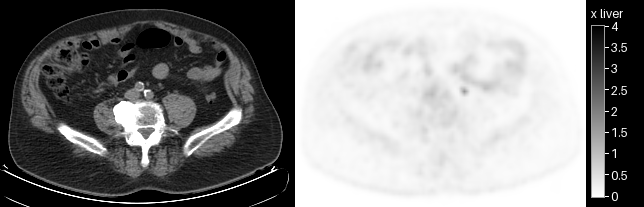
[18F]FDG PET/CT, axial view; left: CT; right: PET, darker meaning more uptake.
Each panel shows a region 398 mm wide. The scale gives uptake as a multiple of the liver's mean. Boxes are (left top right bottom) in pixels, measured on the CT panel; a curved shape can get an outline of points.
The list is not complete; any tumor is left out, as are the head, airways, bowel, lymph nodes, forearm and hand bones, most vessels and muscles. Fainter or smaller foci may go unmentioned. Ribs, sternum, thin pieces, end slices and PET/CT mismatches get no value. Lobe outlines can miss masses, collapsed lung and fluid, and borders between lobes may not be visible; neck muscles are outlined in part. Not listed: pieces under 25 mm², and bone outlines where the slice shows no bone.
Lower abdomen, at the iliac crests.
Anatomy and uptake:
Left common iliac artery: (144 90 153 99)
Right common iliac artery: (135 82 143 91)
Left deep back muscles: (150 147 180 174); mean uptake 0.2 times the liver's
Right deep back muscles: (109 146 140 175); mean uptake 0.2 times the liver's
Left gluteus medius: (196 129 237 156); mean uptake 0.2 times the liver's
Right gluteus medius: (65 144 94 157)
Left psoas: (164 95 193 126); mean uptake 0.2 times the liver's
Right psoas: (94 104 115 131); mean uptake 0.2 times the liver's
Left ilium: outline 234,109 241,110 238,123 212,135 190,154 185,153 184,147 192,136 213,127; mean uptake 0.4 times the liver's
Right ilium: outline 61,124 92,138 105,151 99,154 71,141 58,129; mean uptake 0.4 times the liver's
Vertebrae (parts of two levels): outline 129,103 156,105 161,111 165,125 177,133 169,131 166,135 161,135 157,141 154,139 146,152 145,165 142,164 143,150 140,140 135,137 128,143 124,136 116,135 125,130 119,121 122,118 122,110 and (132 138 139 144); mean uptake 0.5 times the liver's